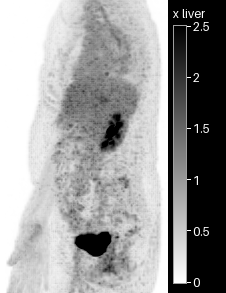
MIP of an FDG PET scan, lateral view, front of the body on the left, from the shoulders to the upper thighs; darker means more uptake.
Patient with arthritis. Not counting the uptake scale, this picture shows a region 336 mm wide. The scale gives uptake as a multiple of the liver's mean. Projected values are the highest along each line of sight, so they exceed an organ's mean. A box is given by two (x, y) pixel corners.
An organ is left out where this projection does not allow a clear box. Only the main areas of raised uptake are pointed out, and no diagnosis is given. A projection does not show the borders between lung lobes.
Visible uptake, head to foot:
- Liver: (57, 72)-(138, 151); projected value about 1.3 x the liver's mean
- Urinary bladder: (73, 230)-(113, 259); peak above 2.5 times the liver's mean, the top of the scale
- Kidney region: (91, 107)-(127, 157); peak above 2.5 times the liver's mean, the top of the scale